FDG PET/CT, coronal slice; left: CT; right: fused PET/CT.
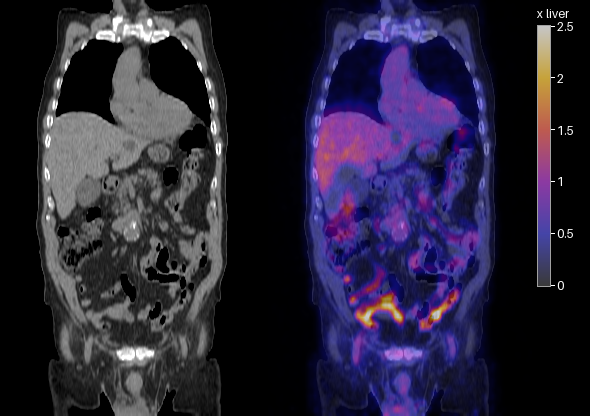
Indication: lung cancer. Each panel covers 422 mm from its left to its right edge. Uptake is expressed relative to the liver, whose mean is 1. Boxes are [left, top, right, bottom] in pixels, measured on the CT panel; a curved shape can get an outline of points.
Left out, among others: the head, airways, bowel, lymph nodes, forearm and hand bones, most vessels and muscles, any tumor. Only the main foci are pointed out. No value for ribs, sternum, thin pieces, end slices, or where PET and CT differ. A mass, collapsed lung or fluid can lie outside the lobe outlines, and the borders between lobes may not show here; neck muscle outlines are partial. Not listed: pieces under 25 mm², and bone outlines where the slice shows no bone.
The plane lies in the front part of the trunk.
[{"structure": "gallbladder", "location": "[76, 178, 99, 205]", "uptake": "mean uptake 0.5 times the liver's"}, {"structure": "liver", "location": "[48, 113, 149, 218]", "uptake": "here 0.9 times the whole liver's mean"}, {"structure": "right middle lobe", "location": "[56, 91, 113, 121]", "uptake": "mean uptake 0.4 times the liver's"}, {"structure": "left upper lobe", "location": "[150, 38, 209, 124]", "uptake": "mean uptake 0.2 times the liver's"}, {"structure": "right upper lobe", "location": "[61, 41, 121, 90]", "uptake": "mean uptake 0.2 times the liver's"}, {"structure": "pancreas", "location": "outline 139,169 153,169 154,172 157,172 157,184 148,184 148,181 144,180 143,177 142,180 137,181 137,184 131,184 127,188 126,194 128,209 122,209 120,197 117,196 117,188 120,187 121,181 126,175 128,178 130,175 137,175 and [112, 203, 119, 212]", "uptake": "mean uptake 0.4 times the liver's"}, {"structure": "stomach", "location": "[147, 144, 169, 162]", "uptake": "mean uptake 0.5 times the liver's"}, {"structure": "myocardium", "location": "[147, 97, 191, 137]", "uptake": "mean uptake 0.7 times the liver's"}, {"structure": "right atrium", "location": "[109, 94, 131, 127]", "uptake": "mean uptake 0.7 times the liver's"}, {"structure": "left ventricle", "location": "[157, 100, 185, 130]", "uptake": "mean uptake 0.7 times the liver's"}, {"structure": "right ventricle", "location": "[128, 91, 159, 140]", "uptake": "mean uptake 0.7 times the liver's"}, {"structure": "aorta", "location": "[113, 47, 139, 105] and [124, 222, 138, 240]", "uptake": "mean uptake 0.7 times the liver's"}, {"structure": "left femoral artery", "location": "[180, 338, 187, 356]"}, {"structure": "right femoral artery", "location": "[85, 338, 91, 362]"}, {"structure": "portal and splenic vein", "location": "[110, 156, 116, 159]"}, {"structure": "pulmonary artery", "location": "[139, 78, 156, 93]", "uptake": "mean uptake 0.7 times the liver's"}, {"structure": "left pubic bone near the pubic tubercle", "location": "[136, 350, 152, 359]"}, {"structure": "right pubic bone near the pubic tubercle", "location": "[117, 350, 134, 359]"}, {"structure": "left clavicle", "location": "[147, 22, 151, 30]"}, {"structure": "right clavicle", "location": "[113, 19, 121, 30]"}, {"structure": "sternum", "location": "[116, 22, 151, 40]"}, {"structure": "right ribs", "location": "[81, 41, 86, 49] and [65, 59, 69, 68] and [57, 78, 61, 87] and [53, 100, 56, 108] and [47, 116, 52, 127] and [45, 134, 49, 146] and [45, 169, 49, 180] and [48, 197, 50, 202]"}, {"structure": "left ribs", "location": "[166, 34, 168, 37] and [183, 44, 186, 49] and [197, 63, 201, 71] and [205, 78, 209, 90] and [209, 100, 213, 108] and [210, 122, 215, 133] and [216, 144, 220, 155] and [211, 178, 215, 187]"}]
There is also increased uptake at [92, 310, 104, 324] and [163, 307, 175, 318] (highest among them: peak above 2.5 times the liver's mean, the top of the scale), outside the named organs. Uptake is also increased at [113, 297, 133, 318] (peak above 2.5 times the liver's mean, the top of the scale).